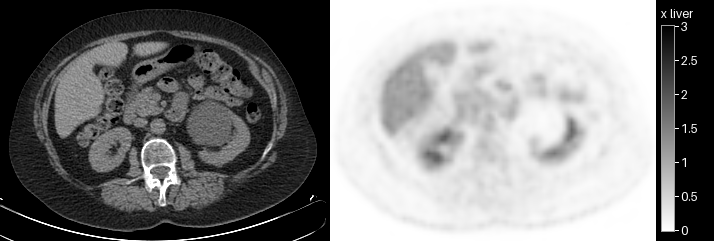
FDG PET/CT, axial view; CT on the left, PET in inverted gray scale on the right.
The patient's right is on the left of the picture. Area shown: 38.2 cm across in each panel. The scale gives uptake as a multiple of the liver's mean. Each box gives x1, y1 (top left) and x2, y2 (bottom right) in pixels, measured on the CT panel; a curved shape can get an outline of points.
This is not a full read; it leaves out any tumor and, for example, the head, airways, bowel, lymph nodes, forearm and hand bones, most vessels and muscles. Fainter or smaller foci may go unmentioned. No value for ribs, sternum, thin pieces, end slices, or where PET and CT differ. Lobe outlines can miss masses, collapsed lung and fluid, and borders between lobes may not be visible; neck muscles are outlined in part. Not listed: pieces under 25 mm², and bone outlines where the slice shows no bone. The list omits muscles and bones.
Abdominal level.
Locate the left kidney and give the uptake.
At x1=198 y1=107 x2=249 y2=165; about 0.7 x liver.
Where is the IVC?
At x1=134 y1=118 x2=147 y2=127.
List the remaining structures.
Aorta: x1=150 y1=119 x2=165 y2=133
Pancreas: x1=132 y1=87 x2=160 y2=115; about 0.8 x liver
Liver: x1=54 y1=42 x2=128 y2=137 and x1=132 y1=41 x2=167 y2=55; here 1.1 times the whole liver's mean
Stomach with its contents: x1=132 y1=43 x2=197 y2=83; about 0.5 x liver
Right kidney: x1=89 y1=127 x2=131 y2=172; about 1.4 x liver